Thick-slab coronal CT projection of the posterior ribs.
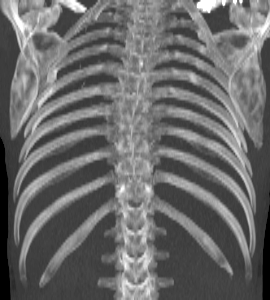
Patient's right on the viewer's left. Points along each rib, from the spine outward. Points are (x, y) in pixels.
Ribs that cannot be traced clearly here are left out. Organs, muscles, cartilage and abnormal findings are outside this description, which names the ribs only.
Right 1st rib: (98, 1)
Right 2nd rib: (118, 5)
Right 3rd rib: (117, 18) (95, 21) (72, 36)
Right 4th rib: (115, 33) (94, 35) (71, 45)
Right 5th rib: (112, 49) (91, 51) (69, 60)
Right 6th rib: (109, 67) (87, 71) (65, 80)
Right 7th rib: (105, 89) (83, 92) (62, 102)
Right 8th rib: (103, 109) (82, 114) (61, 121)
Right 9th rib: (103, 128) (82, 133) (62, 143)
Right 10th rib: (104, 151) (83, 160) (63, 170)
Right 11th rib: (105, 179) (84, 190) (63, 202)
Right 12th rib: (105, 209) (85, 229) (64, 249)
Left 1st rib: (197, 8)
Left 2nd rib: (176, 9)
Left 3rd rib: (174, 23) (195, 26)
Left 4th rib: (172, 39) (192, 44) (210, 58)
Left 5th rib: (169, 55) (190, 59) (209, 69)
Left 6th rib: (166, 73) (187, 75) (206, 85)
Left 7th rib: (163, 90) (183, 94) (203, 103)
Left 8th rib: (161, 109) (182, 113) (203, 122)
Left 9th rib: (161, 128) (182, 132) (203, 144)
Left 10th rib: (162, 150) (183, 157) (204, 169)
Left 11th rib: (163, 175) (184, 184) (205, 197)
Left 12th rib: (163, 207) (184, 221) (206, 241)